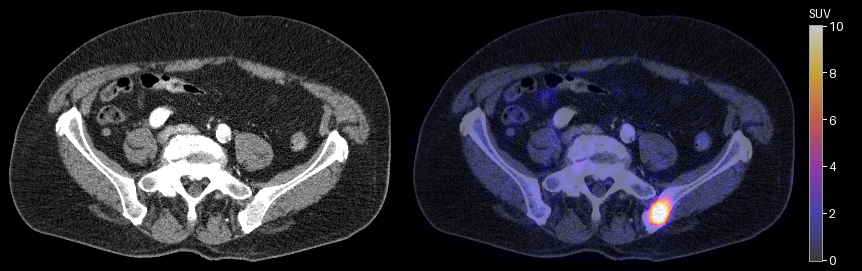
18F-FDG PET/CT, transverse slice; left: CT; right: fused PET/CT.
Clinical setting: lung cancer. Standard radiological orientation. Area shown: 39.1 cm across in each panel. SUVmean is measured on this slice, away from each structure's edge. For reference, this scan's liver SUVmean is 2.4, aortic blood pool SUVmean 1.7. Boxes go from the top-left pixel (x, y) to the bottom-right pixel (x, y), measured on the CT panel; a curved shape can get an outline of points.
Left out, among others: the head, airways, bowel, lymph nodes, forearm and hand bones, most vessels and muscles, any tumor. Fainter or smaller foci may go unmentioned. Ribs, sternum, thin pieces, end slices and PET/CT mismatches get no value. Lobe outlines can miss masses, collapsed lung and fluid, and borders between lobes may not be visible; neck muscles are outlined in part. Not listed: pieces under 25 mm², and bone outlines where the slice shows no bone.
The slice passes through the pelvis.
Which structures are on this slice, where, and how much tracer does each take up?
Left iliac artery: (216, 124) to (230, 142). Right iliac artery (150, 107) to (169, 126): SUVmean about 0.8, well below the liver. Left common iliac vein: (176, 124) to (198, 133). The right common iliac vein is at (157, 130) to (172, 143). Left deep back muscles (199, 207) to (235, 242): SUVmean about 0.7. Right deep back muscles (148, 200) to (187, 240): SUVmean about 0.6. Right gluteus maximus at (91, 207) to (119, 222). Left gluteus medius outline (334, 161) (340, 164) (340, 176) (326, 194) (303, 210) (268, 219) (268, 211) (279, 198): SUVmean about 1.0. Right gluteus medius, outline (60, 140) (66, 140) (109, 181) (118, 195) (118, 208) (100, 200) (74, 179) (60, 157), SUVmean about 0.9. The left psoas is at (234, 134) to (270, 168), SUVmean about 1.0. The left iliacus is at outline (319, 144) (320, 153) (300, 173) (281, 182) (265, 183) (265, 180) (273, 175) (306, 160). The right psoas is at (125, 129) to (155, 160), SUVmean about 1.2. Right iliacus: (94, 149) to (124, 171). The left ilium is at outline (331, 130) (337, 130) (346, 141) (346, 159) (334, 160) (279, 194) (267, 207) (260, 223) (249, 233) (244, 233) (237, 219) (239, 212) (253, 202) (259, 190) (280, 186) (306, 170) (318, 159), SUVmean about 1.2 outside the focus. Right ilium outline (71, 107) (76, 107) (81, 115) (83, 136) (93, 154) (116, 174) (133, 181) (136, 199) (146, 207) (146, 214) (138, 225) (124, 216) (124, 206) (114, 184) (80, 153) (66, 134) (57, 133) (56, 123) (60, 115): SUVmean about 1.6. Sacrum, (139, 160) to (250, 214), SUVmean about 1.3. The vertebra is at (165, 135) to (220, 159) and (165, 190) to (173, 196).
There is a focus of increased uptake in the left ilium (peak over SUV 10, where the scale ends), at (244, 197) to (267, 225).